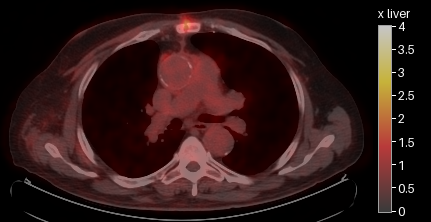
FDG PET/CT, axial view; fused image.
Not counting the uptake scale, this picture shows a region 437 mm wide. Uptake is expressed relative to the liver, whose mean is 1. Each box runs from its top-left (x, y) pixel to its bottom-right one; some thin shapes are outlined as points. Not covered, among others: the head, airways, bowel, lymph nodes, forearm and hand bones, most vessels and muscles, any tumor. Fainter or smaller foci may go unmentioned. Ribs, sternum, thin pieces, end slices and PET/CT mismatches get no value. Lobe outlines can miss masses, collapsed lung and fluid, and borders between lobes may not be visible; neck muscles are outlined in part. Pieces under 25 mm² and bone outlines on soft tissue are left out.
Chest.
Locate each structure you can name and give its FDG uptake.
Lower lobe of the left lung (223, 120) to (296, 173): about 0.3 x liver. Lower lobe of the right lung (96, 121) to (182, 177): about 0.4 x liver. The middle lobe of the right lung is at (131, 105) to (144, 119). The upper lobe of the left lung is at (192, 33) to (297, 123), about 0.2 x liver. Upper lobe of the right lung (83, 41) to (158, 148): about 0.2 x liver. Aorta, (160, 56) to (190, 89) and (202, 124) to (233, 155), about 0.8 x liver. The pulmonary artery is at outline (201, 58) (214, 65) (217, 89) (230, 104) (230, 115) (242, 123) (240, 128) (233, 127) (225, 117) (213, 113) (202, 99) (184, 113) (167, 113) (173, 101) (187, 87), about 0.8 x liver. Left paraspinal muscles, (199, 178) to (228, 194), about 0.5 x liver. The right paraspinal muscles are at (158, 179) to (190, 194), about 0.5 x liver. Left scapula: outline (329, 135) (333, 136) (333, 140) (327, 146) (319, 147) (305, 163) (288, 172) (279, 173) (285, 168) (292, 168) (301, 164) (321, 140). Right scapula: outline (48, 143) (55, 146) (61, 156) (69, 162) (83, 171) (95, 173) (96, 176) (81, 173) (67, 165) (60, 157) (53, 156) (45, 147). Sternum: (177, 23) to (199, 34). Vertebrae (parts of two levels): (186, 138) to (199, 144) and (162, 141) to (223, 183) and (192, 184) to (196, 194). Right ribs at (114, 38) to (140, 51) and (78, 65) to (95, 97) and (78, 131) to (95, 163) and outline (176, 153) (178, 161) (164, 172) (157, 182) (129, 187) (115, 181) (117, 176) (136, 179) (157, 172) (165, 167). The left ribs are at (233, 31) to (270, 50) and (291, 73) to (303, 111) and (274, 142) to (296, 169) and outline (208, 152) (220, 165) (245, 177) (248, 181) (242, 183) (228, 180) (206, 161).
There is a focus of increased uptake in the chest, near the midline, next to the sternum (up to 1.9 x liver), at (182, 18) to (191, 23).